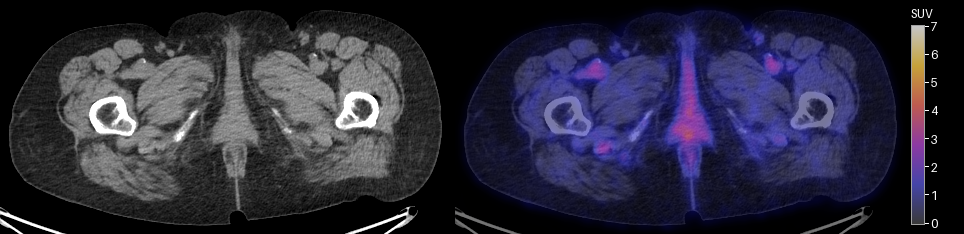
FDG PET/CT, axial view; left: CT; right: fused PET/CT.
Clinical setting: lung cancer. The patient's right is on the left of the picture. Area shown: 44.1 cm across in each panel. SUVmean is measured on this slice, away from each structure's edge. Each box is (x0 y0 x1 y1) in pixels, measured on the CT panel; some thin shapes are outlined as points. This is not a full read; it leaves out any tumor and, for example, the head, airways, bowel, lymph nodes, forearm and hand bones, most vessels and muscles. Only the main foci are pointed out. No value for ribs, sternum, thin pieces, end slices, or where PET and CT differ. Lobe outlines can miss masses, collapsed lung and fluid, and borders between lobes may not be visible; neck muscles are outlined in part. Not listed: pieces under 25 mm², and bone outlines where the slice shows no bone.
Pelvis.
[{"structure": "left gluteus maximus", "location": "(307 138 388 182)", "uptake": "SUVmean 0.7"}, {"structure": "right gluteus maximus", "location": "(81 145 174 198)", "uptake": "SUVmean 0.6"}, {"structure": "left ischium", "location": "(284 127 290 132)"}, {"structure": "right ischium", "location": "(175 127 184 140)"}, {"structure": "left femur", "location": "(336 91 378 129)", "uptake": "SUVmean 0.6"}, {"structure": "right femur", "location": "(89 96 135 135)", "uptake": "SUVmean 0.8"}]